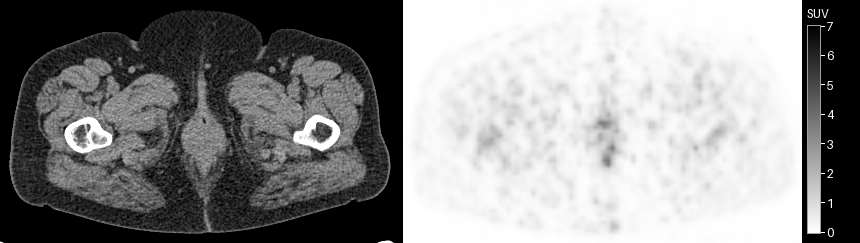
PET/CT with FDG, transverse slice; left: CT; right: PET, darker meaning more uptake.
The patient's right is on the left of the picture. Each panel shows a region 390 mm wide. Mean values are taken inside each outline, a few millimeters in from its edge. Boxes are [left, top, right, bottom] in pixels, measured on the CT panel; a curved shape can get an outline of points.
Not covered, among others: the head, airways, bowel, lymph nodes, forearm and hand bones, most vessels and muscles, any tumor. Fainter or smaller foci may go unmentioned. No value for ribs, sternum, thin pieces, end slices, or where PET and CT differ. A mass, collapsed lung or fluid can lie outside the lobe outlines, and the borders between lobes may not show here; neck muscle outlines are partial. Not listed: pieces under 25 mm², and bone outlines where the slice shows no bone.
Level of the upper thighs, below the pelvic bones.
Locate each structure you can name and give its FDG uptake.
[{"structure": "left gluteus maximus", "location": "[255, 153, 362, 206]", "uptake": "SUVmean 0.4"}, {"structure": "right gluteus maximus", "location": "[51, 158, 160, 209]", "uptake": "SUVmean 0.3"}, {"structure": "left femur", "location": "[293, 115, 339, 150]", "uptake": "SUVmean 1.0"}, {"structure": "right femur", "location": "[64, 117, 111, 152]", "uptake": "SUVmean 1.3"}]